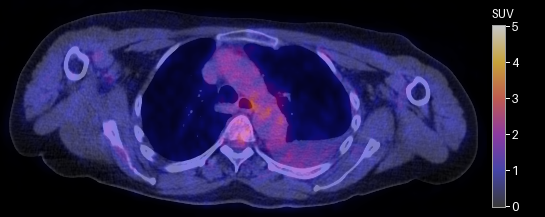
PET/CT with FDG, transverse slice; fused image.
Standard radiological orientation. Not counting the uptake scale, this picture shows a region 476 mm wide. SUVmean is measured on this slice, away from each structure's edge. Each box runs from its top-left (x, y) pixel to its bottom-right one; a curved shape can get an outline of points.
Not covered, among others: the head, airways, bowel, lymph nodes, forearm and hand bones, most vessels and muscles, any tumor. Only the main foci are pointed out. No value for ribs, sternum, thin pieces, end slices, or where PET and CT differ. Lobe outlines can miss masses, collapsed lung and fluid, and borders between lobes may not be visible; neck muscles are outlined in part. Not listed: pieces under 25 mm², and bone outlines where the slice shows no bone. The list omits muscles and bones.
Chest.
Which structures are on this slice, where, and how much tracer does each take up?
| Structure | Location | Uptake |
|---|---|---|
| lower lobe of the right lung | outline (215, 136) (202, 152) (193, 157) (183, 160) (166, 157) (171, 151) (189, 145) (202, 144) | - |
| upper lobe of the left lung | (248, 45) to (350, 139) | mean SUV 0.6 |
| upper lobe of the right lung | (141, 39) to (228, 155) | mean SUV 0.5 |
| aorta | (221, 55) to (287, 138) | mean SUV 1.8 |